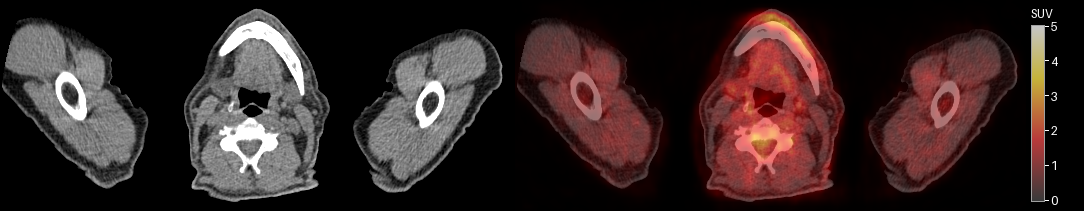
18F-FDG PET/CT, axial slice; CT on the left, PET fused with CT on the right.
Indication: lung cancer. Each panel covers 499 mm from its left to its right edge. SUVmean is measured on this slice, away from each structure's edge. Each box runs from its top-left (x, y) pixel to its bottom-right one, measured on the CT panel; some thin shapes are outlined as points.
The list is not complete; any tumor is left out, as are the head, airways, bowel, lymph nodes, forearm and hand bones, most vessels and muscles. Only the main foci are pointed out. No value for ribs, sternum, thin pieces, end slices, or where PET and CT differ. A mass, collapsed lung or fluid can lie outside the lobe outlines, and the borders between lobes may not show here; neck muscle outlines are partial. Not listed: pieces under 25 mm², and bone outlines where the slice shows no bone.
Level of the middle cervical spine.
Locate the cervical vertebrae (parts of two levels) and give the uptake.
At (244, 119) to (256, 123) and (220, 125) to (277, 172); mean SUV 2.2.
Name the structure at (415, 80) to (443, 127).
Left humerus, mean SUV 1.0.
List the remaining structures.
Right humerus: (56, 71) to (86, 120); mean SUV 0.9